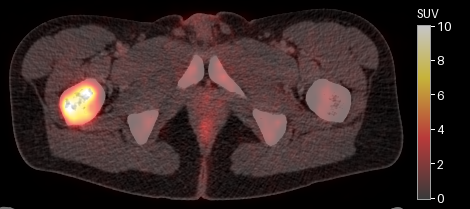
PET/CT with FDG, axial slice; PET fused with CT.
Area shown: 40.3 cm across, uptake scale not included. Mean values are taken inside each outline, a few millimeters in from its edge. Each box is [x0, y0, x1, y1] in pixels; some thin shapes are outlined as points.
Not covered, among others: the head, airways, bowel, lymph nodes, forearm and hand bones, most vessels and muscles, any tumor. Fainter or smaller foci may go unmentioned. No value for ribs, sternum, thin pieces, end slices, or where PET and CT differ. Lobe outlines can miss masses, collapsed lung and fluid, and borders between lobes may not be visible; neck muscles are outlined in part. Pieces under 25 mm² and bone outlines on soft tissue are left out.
The slice passes through the pelvis.
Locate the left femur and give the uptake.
At [305, 79, 350, 122]; SUVmean 1.1.
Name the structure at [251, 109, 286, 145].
Left ischium, SUVmean 1.4.
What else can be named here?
Right ischium: [128, 111, 157, 144]; SUVmean 1.1
Right iliopsoas: [88, 57, 107, 77]; SUVmean 0.8
Right gluteus maximus: [50, 129, 177, 173]; SUVmean 0.5
Right femur: [59, 78, 105, 125]; overlapped by the focus
Left pubic bone: outline 213,55 218,58 227,76 243,92 243,97 233,96 211,79 208,66; SUVmean 1.7
Left gluteus maximus: [233, 131, 352, 174]; SUVmean 0.5
Right pubic bone: [178, 55, 203, 88]; SUVmean 1.5
Left iliopsoas: [299, 58, 318, 79]; SUVmean 0.7
There is a focus of increased uptake in the right femur (peak above SUV 10, the top of the scale), at [60, 83, 97, 124].